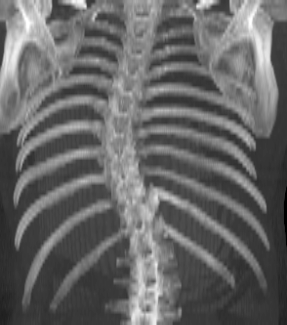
Thick-slab coronal CT projection of the posterior ribs.
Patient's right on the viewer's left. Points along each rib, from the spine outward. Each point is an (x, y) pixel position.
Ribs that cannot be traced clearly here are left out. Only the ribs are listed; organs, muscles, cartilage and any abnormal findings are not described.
Right 2nd rib: (71, 20)
Right 3rd rib: (112, 28)
Right 4th rib: (109, 45) (89, 41)
Right 5th rib: (105, 64) (85, 60)
Right 6th rib: (101, 80) (80, 79) (58, 87)
Right 7th rib: (95, 101) (74, 101) (52, 109)
Right 8th rib: (89, 126) (69, 126) (46, 136)
Right 9th rib: (88, 151) (68, 155) (49, 166)
Right 10th rib: (93, 176) (75, 185) (58, 194)
Right 11th rib: (104, 203) (87, 212) (70, 222)
Right 12th rib: (117, 236) (100, 249) (82, 266)
Left 1st rib: (173, 3) (192, 7)
Left 2nd rib: (172, 13) (192, 18)
Left 3rd rib: (169, 35) (190, 31)
Left 4th rib: (166, 51) (187, 49)
Left 5th rib: (163, 68) (184, 66) (203, 71)
Left 6th rib: (157, 89) (178, 89) (198, 93)
Left 7th rib: (151, 112) (172, 110) (192, 114)
Left 8th rib: (147, 130) (168, 130) (189, 134)
Left 9th rib: (146, 149) (167, 148) (189, 159)
Left 10th rib: (150, 170) (173, 176) (198, 189)
Left 11th rib: (158, 193) (184, 205) (212, 224)
Left 12th rib: (175, 234) (201, 253) (224, 271)